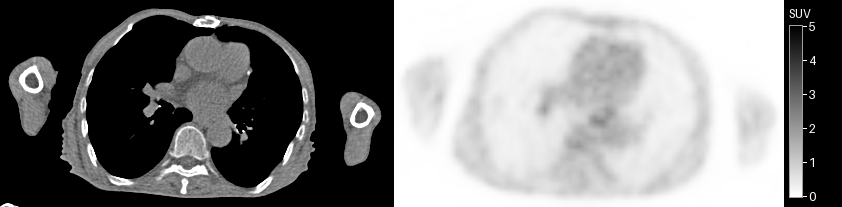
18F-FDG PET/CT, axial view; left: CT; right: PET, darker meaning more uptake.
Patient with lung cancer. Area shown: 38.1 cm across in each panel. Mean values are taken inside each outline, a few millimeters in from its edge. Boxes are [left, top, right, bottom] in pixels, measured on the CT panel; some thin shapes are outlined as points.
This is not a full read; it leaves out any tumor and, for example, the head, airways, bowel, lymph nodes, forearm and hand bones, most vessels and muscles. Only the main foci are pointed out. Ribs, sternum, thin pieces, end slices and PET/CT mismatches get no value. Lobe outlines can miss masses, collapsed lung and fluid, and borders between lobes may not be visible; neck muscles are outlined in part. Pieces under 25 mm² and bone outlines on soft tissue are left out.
The slice passes through the chest.
On this slice:
Left lower lobe: [212, 111, 289, 186]; SUVmean 0.5
Right lower lobe: [87, 108, 191, 177]; SUVmean 0.4
Right middle lobe: [87, 59, 174, 120]; SUVmean 0.3
Left upper lobe: [215, 27, 302, 140]; SUVmean 0.3
Right upper lobe: [93, 16, 211, 73]; SUVmean 0.2
Left atrium: [187, 87, 225, 112]; SUVmean 1.4
Aorta: [184, 37, 219, 72] and [207, 122, 231, 147]; SUVmean 1.5
Junction of the right ventricular outflow tract and the main pulmonary artery: [223, 44, 248, 78]; SUVmean 1.6
Left deep back muscles: [189, 178, 225, 193]; SUVmean 0.8
Right deep back muscles: [149, 174, 180, 190]; SUVmean 0.9
Left humerus: [350, 102, 373, 127]; SUVmean 0.8
Right humerus: [19, 65, 42, 92]; SUVmean 0.8
Sternum: [194, 16, 218, 27]
Vertebrae (parts of two levels): [173, 127, 205, 160] and [157, 165, 206, 178] and [181, 178, 186, 192]; SUVmean 1.6
Right ribs: [113, 25, 131, 44] and [86, 70, 92, 84] and [81, 99, 85, 112] and [83, 121, 86, 136] and [89, 145, 95, 166] and [110, 176, 132, 184]
Left ribs: [289, 56, 297, 73] and [303, 90, 306, 103] and [303, 111, 308, 121] and [297, 125, 303, 140] and [283, 144, 293, 164] and [250, 178, 271, 192]